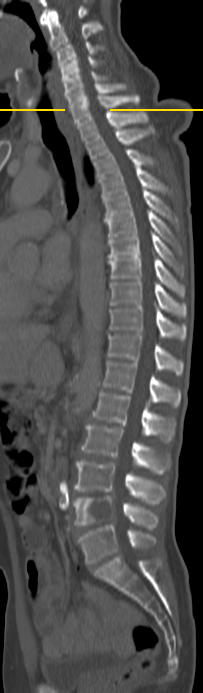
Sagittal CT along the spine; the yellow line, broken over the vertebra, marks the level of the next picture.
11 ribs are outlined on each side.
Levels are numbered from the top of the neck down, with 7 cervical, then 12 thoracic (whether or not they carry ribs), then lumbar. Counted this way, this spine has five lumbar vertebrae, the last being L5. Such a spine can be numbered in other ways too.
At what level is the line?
Level: C7.
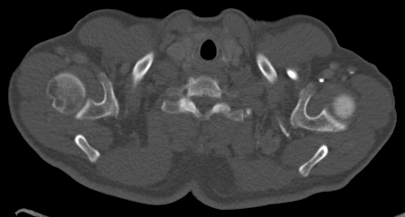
Axial CT, bone window.
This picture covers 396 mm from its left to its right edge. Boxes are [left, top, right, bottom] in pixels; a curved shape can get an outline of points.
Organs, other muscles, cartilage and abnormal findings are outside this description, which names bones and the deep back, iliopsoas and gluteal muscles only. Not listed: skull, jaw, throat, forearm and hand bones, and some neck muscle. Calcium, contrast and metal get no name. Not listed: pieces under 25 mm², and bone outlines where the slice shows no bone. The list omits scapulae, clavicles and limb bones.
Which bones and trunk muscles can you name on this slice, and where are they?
C7 vertebra: [165, 78, 223, 117] and [205, 105, 221, 118]. Part of T1 at [216, 104, 243, 120] and [161, 101, 181, 113]. Left 1st rib: [244, 108, 250, 115]. Left deep back muscles: [207, 117, 234, 148]. The right deep back muscles are at [166, 114, 194, 145].